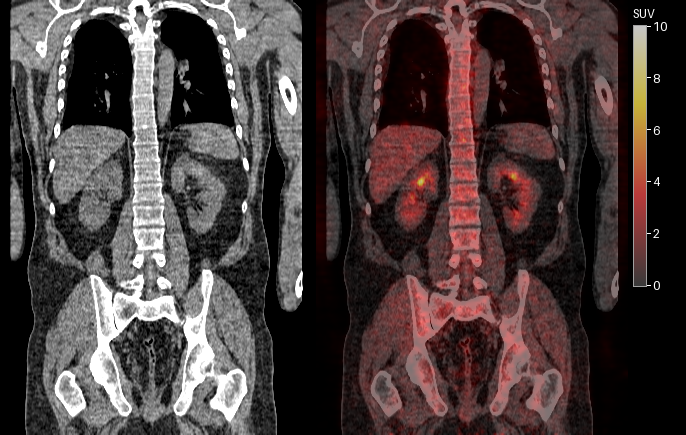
[18F]FDG PET/CT, coronal reformat; CT on the left, PET fused with CT on the right.
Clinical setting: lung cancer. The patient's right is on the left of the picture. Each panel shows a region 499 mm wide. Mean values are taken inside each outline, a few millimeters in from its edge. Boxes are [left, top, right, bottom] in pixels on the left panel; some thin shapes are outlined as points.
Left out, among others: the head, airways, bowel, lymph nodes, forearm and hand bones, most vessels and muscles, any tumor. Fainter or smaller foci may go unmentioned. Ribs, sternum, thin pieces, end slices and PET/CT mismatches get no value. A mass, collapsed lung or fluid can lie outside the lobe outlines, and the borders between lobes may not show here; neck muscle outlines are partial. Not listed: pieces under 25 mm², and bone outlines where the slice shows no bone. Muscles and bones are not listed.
The plane lies in the back part of the trunk.
| Structure | Location | Uptake |
|---|---|---|
| left kidney | [171, 156, 225, 231] | SUVmean about 1.7, similar to the liver |
| right kidney | [79, 159, 121, 230] | SUVmean about 2.2, above the liver |
| liver | [52, 127, 123, 203] | SUVmean about 1.7 |
| left lower lobe | [171, 54, 232, 126] | SUVmean about 0.3, well below the liver |
| right lower lobe | [63, 52, 131, 134] | SUVmean about 0.4, well below the liver |
| left upper lobe | [161, 11, 217, 55] | SUVmean about 0.3, well below the liver |
| right upper lobe | [73, 21, 130, 63] | SUVmean about 0.4, well below the liver |
| spleen | [183, 124, 238, 158] | SUVmean about 1.0, below the liver |
| aorta | [157, 49, 173, 126] | SUVmean about 1.2, below the liver |
Increased uptake in or close to the left kidney lies at [193, 172, 201, 181]; peak SUV 6.4 in this picture. Increased uptake in or close to the right kidney lies at [94, 195, 97, 198] and [99, 172, 115, 186]; highest among them: peak SUV 8.3 in this picture.
Focal uptake in the chest, left of the midline, next to the spine and the aorta, at [153, 71, 155, 78]: peak SUV 3.3 in this picture. There is a focus of increased uptake in the chest, left of the midline, next to the spine and the aorta (peak SUV 3.2 in this picture), at [154, 56, 156, 61]. A focus of increased uptake lies in the chest, left of the midline, next to the spine and the aorta, at [152, 81, 155, 95]; peak SUV 3.1 in this picture. At the edge of a vertebra, degenerative change or muscle can take up FDG; infection, inflammation or a tumor can look the same.